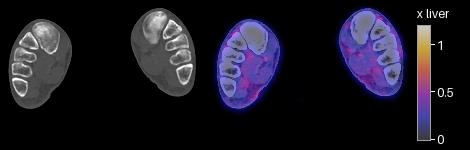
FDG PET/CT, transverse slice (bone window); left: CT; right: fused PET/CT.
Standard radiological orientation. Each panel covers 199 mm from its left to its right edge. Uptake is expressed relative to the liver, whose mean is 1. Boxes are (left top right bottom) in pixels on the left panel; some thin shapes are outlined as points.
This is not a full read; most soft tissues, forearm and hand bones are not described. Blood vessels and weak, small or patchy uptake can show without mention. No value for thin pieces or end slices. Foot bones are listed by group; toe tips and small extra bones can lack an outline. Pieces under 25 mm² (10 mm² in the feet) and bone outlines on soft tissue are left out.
Ankle or foot level.
| Structure | Location | Uptake |
|---|---|---|
| left metatarsal bones | (143 11 193 84) | mean uptake 0.1 times the liver's |
| right metatarsal bones | (11 22 59 96) | mean uptake 0.1 times the liver's |
| left tarsal bones | (161 14 168 21) and (144 34 150 42) | - |